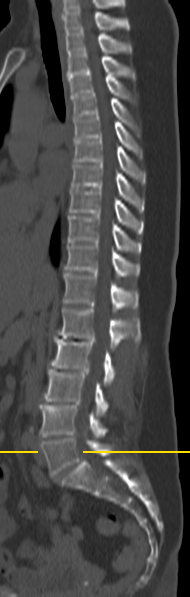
The yellow line on this side view shows where the following axial slice lies.
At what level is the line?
The line runs through the body of L5.
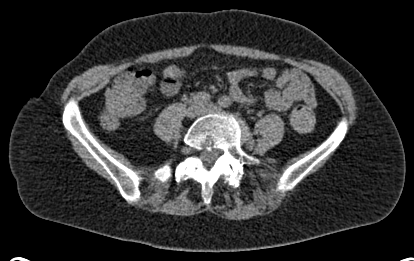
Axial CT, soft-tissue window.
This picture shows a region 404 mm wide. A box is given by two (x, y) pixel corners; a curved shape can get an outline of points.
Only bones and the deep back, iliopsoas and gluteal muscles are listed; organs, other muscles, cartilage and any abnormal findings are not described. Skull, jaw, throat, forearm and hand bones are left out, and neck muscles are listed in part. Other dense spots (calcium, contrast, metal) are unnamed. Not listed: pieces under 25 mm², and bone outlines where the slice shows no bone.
L5 vertebra: (181, 114)-(258, 202). The left ilium is at outline (343, 118) (347, 121) (347, 130) (337, 146) (315, 163) (291, 189) (278, 190) (277, 184) (284, 170) (316, 150). Right ilium at outline (71, 98) (76, 99) (80, 118) (94, 140) (136, 173) (139, 178) (139, 198) (136, 201) (131, 203) (121, 195) (111, 174) (64, 126) (64, 107). The sacrum is at (155, 165)-(171, 181) and (175, 164)-(182, 172). Left deep back muscles at (215, 187)-(274, 218). The right deep back muscles are at (144, 182)-(200, 215). Right gluteus medius at outline (69, 136) (73, 136) (83, 145) (102, 165) (110, 178) (101, 177) (78, 158) (69, 143). The left psoas is at (254, 114)-(282, 150). Right psoas at (155, 104)-(185, 141). Right iliacus: (109, 148)-(125, 160).